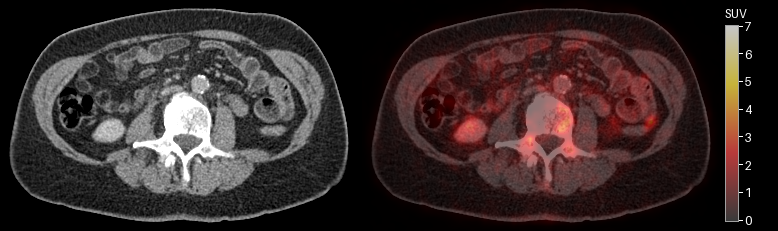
18F-FDG PET/CT, axial view; left: CT; right: fused PET/CT.
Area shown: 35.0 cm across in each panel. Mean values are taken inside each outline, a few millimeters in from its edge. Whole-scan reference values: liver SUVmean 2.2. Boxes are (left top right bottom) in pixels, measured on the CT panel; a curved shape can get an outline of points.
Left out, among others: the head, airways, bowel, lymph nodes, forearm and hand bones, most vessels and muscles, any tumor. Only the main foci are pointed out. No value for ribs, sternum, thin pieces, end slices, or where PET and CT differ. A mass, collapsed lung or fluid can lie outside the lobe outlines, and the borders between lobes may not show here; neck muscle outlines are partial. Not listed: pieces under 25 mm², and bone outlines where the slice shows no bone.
Abdomen.
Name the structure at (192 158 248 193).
Left deep back muscles, SUVmean about 0.6.
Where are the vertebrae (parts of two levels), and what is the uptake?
Outline 175,95 191,97 208,109 211,118 209,144 228,154 192,154 186,160 186,176 183,160 176,151 170,150 161,156 148,145 133,147 133,143 159,140 163,136 166,131 164,111 and (166 155 174 164); SUVmean about 1.6.
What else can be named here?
Left psoas: (213 106 234 147); SUVmean about 0.8
Right psoas: (126 108 152 140); SUVmean about 0.6
Aorta: (190 75 208 93); SUVmean about 1.3, below the liver
Right kidney: (93 118 125 140); SUVmean about 2.2, similar to the liver
Right deep back muscles: (118 151 179 191); SUVmean about 0.6